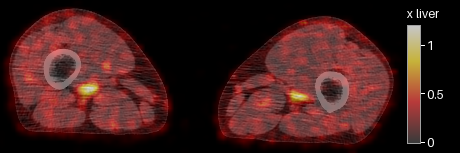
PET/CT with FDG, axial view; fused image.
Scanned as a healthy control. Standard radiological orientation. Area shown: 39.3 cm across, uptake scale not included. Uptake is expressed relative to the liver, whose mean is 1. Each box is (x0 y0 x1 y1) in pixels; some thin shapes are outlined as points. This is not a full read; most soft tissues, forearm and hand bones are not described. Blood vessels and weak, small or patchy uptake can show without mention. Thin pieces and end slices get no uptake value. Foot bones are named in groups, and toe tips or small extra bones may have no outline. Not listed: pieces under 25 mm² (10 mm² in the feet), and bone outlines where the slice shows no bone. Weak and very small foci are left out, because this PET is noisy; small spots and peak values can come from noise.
Thigh level.
On this slice:
Left femur: (315 71 349 112); mean uptake 0.1 times the liver's
Right femur: (43 49 80 89); mean uptake 0.1 times the liver's